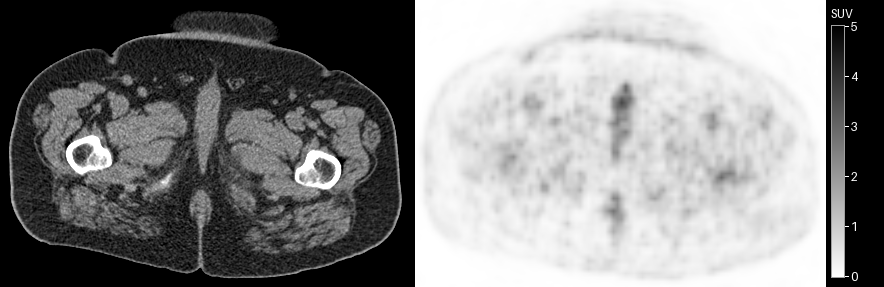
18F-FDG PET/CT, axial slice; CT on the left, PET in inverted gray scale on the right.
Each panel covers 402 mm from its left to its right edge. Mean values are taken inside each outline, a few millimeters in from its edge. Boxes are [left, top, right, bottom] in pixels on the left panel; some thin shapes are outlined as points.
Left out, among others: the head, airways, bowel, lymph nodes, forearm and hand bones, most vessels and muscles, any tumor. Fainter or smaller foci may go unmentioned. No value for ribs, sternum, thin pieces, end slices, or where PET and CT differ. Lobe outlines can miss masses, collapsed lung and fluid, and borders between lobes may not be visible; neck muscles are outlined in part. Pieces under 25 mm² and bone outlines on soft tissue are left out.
Upper thighs.
Outlined structures:
- Left gluteus maximus: [255, 200, 348, 248]; SUVmean 0.5
- Right gluteus maximus: [58, 188, 157, 236]; SUVmean 0.4
- Right inferior pubic (ischiopubic) ramus and ischium: [159, 174, 171, 187]
- Left femur: [295, 150, 340, 189]; SUVmean 1.5
- Right femur: [66, 135, 110, 174]; SUVmean 1.2